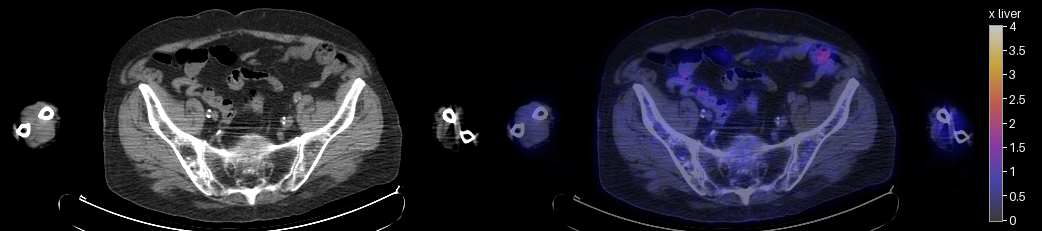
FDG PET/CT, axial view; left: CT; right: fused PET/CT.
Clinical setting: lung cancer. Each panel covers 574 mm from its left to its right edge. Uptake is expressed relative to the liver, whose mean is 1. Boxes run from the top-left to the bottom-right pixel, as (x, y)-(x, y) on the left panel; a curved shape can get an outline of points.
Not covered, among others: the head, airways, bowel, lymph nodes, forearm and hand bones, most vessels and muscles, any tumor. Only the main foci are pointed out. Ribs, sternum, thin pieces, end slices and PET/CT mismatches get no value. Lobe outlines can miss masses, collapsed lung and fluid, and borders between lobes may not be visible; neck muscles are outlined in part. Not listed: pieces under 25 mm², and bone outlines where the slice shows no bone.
Pelvic level.
Anatomy and uptake:
Left iliac artery: (293, 93)-(300, 102)
Right iliac artery: (206, 110)-(211, 117)
Left iliac vein: (282, 116)-(293, 129)
Right iliac vein: (211, 112)-(218, 120)
Left paraspinal muscles: (259, 193)-(277, 203)
Right paraspinal muscles: (223, 194)-(245, 204)
Left gluteus maximus: outline (350, 156) (359, 158) (357, 167) (350, 175) (314, 195) (305, 195) (325, 178) (318, 174) (322, 168); about 0.3 x liver
Right gluteus maximus: (138, 165)-(196, 193) and (196, 202)-(206, 206); about 0.3 x liver
Left gluteus medius: outline (373, 99) (377, 101) (380, 110) (376, 142) (369, 148) (354, 149) (320, 163) (327, 150) (365, 117); about 0.3 x liver
Right gluteus medius: outline (123, 106) (128, 107) (135, 128) (167, 150) (177, 160) (180, 169) (138, 160) (128, 154) (119, 129) (119, 112); about 0.4 x liver
Left gluteus minimus: outline (363, 89) (369, 93) (369, 102) (363, 116) (349, 131) (334, 140) (334, 137) (352, 120) (358, 96)
Right gluteus minimus: outline (135, 95) (140, 97) (147, 120) (165, 144) (146, 134) (134, 122) (131, 101); about 0.4 x liver
Left iliopsoas muscle: (295, 80)-(352, 131); about 0.2 x liver
Right iliopsoas muscle: (155, 87)-(203, 134); about 0.4 x liver
Left iliac bone: outline (357, 79) (363, 81) (364, 85) (357, 96) (351, 121) (326, 144) (306, 179) (296, 189) (289, 189) (299, 158) (298, 139) (325, 126) (334, 118); about 0.4 x liver
Right iliac bone: outline (140, 84) (149, 87) (165, 115) (177, 128) (201, 143) (201, 160) (210, 177) (209, 184) (212, 188) (210, 194) (204, 193) (195, 185) (173, 148) (151, 126); about 0.5 x liver
Sacrum: (202, 137)-(299, 203); about 0.4 x liver